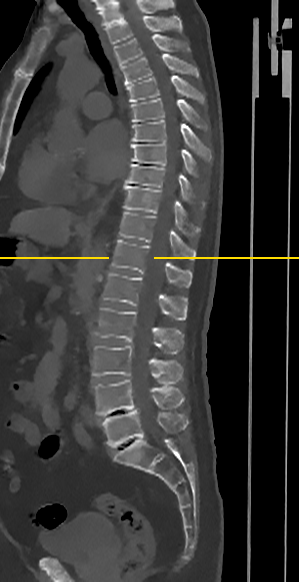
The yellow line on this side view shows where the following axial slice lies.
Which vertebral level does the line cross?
The line runs through the body of T12.
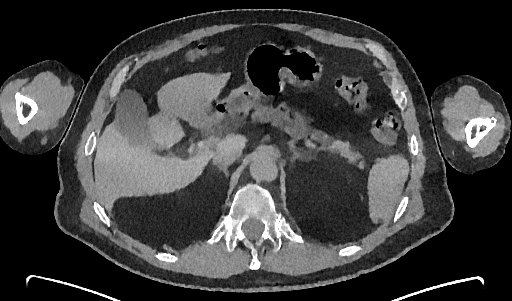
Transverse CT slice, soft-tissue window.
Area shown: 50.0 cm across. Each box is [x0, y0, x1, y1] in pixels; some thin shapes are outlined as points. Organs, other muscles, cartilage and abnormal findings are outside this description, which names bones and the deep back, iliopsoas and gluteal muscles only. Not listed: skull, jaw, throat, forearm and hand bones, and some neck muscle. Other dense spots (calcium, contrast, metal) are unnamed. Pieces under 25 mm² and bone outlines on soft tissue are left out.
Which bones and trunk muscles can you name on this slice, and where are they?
On this slice:
- Part of T11: [250, 263, 257, 268]
- T12: [224, 184, 283, 249]
- Left rib 8: [395, 92, 407, 107]
- Left rib 9: [411, 135, 417, 154]
- Left rib 10: [394, 198, 407, 221]
- Left rib 11: [338, 245, 359, 255]
- Left rib 12: [279, 221, 303, 242]
- Right rib 9: [84, 133, 94, 154]
- Right rib 10: [94, 202, 108, 226]
- Right rib 11: [155, 253, 176, 261]
- Right rib 12: [208, 221, 228, 243]
- Left humerus: [465, 115, 496, 146]
- Right humerus: [15, 91, 37, 123]
- Left paraspinal muscles: [263, 244, 330, 272]
- Right paraspinal muscles: [184, 245, 248, 274]